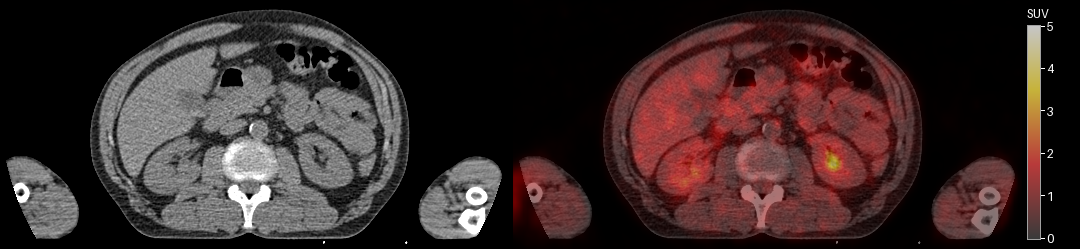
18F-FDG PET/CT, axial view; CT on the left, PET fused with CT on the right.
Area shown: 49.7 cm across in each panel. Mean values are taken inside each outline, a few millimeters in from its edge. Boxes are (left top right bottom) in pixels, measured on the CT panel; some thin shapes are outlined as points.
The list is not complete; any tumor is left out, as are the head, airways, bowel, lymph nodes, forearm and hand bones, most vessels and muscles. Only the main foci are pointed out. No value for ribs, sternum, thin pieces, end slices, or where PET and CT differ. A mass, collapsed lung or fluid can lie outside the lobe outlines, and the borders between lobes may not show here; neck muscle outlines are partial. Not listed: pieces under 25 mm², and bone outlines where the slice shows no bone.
Abdomen.
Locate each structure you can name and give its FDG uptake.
The gallbladder is at (178 90 205 111), SUVmean 0.9. The left kidney is at (298 133 353 186), SUVmean 1.3. The right kidney is at (144 136 199 194), SUVmean 1.6. Liver, (117 47 216 175) and (220 43 256 57), SUVmean 1.3. Pancreas (223 86 274 115): SUVmean 1.2. Stomach, (229 66 271 88), SUVmean 0.9. The aorta is at (249 120 268 137), SUVmean 0.7. The inferior vena cava is at (220 120 245 134), SUVmean 1.0. Left deep back muscles, (257 197 331 231), SUVmean 0.7. Right deep back muscles, (166 197 240 231), SUVmean 0.7. The left psoas is at (277 149 299 186), SUVmean 0.6. The right psoas is at (201 147 222 183), SUVmean 0.7. Vertebrae (parts of two levels), (224 144 242 162) and (234 173 243 177) and (251 173 263 179) and (228 186 237 197) and (261 186 270 196) and outline 238,190 248,200 258,192 262,192 268,198 254,207 251,225 244,225 243,207 231,197 232,193, SUVmean 0.8.